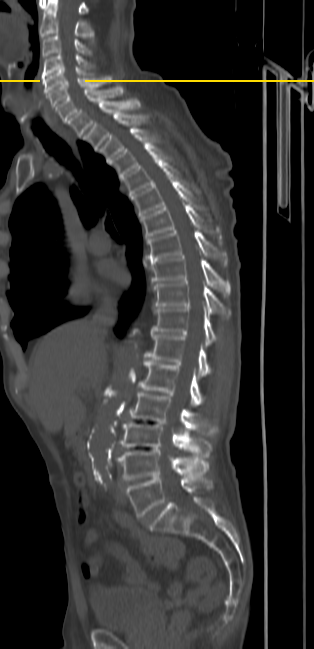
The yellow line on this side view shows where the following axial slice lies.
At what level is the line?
The line crosses the C5 vertebral body.
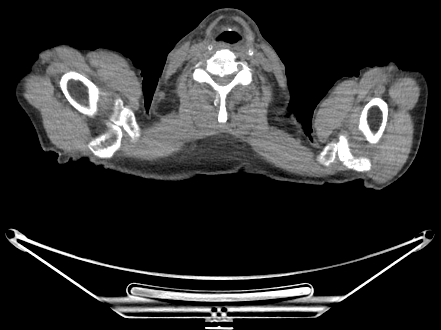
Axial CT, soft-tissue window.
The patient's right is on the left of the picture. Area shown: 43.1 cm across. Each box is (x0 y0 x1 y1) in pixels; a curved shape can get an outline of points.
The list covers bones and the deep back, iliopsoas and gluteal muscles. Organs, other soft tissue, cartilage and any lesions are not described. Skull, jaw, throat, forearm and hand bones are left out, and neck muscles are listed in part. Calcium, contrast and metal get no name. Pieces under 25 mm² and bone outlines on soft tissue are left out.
| Structure | Location |
|---|---|
| C5 vertebra | (206 51 249 75) and (194 75 203 81) and (241 80 249 84) |
| part of C6 | outline 198,69 204,71 219,87 229,85 242,70 249,71 250,79 236,82 224,95 224,121 219,120 221,95 209,81 195,75 |
| left clavicle | (321 144 336 163) |
| right clavicle | (122 109 138 137) |
| left humerus | (359 97 386 143) |
| right humerus | (60 72 98 114) |
| left scapula | (336 137 369 170) |
| right scapula | (90 100 123 156) |